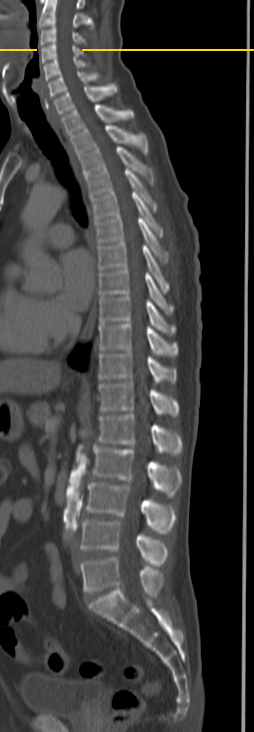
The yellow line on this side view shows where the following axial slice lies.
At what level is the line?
Level: C4.
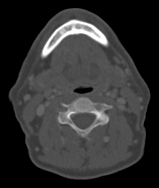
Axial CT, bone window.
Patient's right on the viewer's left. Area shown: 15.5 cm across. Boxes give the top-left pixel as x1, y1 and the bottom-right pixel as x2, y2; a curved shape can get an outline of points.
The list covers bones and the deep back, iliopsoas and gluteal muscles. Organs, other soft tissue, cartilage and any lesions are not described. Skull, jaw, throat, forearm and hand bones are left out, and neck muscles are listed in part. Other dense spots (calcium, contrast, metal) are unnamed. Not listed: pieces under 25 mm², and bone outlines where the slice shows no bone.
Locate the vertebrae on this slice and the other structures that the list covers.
Structures:
- C4: x1=56 y1=98 x2=112 y2=137